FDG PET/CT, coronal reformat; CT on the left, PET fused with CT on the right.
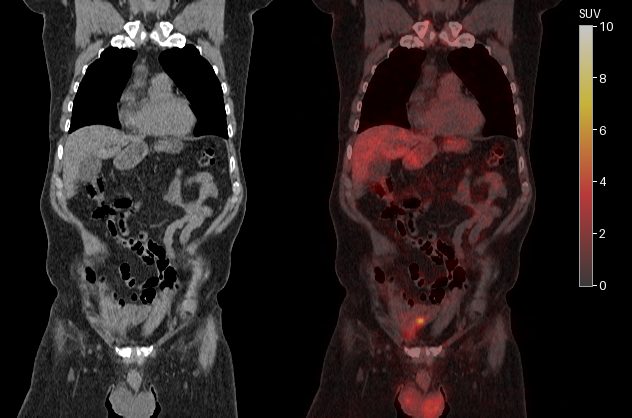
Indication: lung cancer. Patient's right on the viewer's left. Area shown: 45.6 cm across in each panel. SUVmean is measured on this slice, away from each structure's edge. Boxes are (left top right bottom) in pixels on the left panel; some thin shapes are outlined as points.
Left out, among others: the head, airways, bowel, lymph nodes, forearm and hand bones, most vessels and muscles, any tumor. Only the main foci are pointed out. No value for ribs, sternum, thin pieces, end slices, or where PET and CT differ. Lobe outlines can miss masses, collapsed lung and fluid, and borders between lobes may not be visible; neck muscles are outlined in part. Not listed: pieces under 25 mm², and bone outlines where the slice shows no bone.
The plane lies in the front part of the trunk.
On this slice:
- Gallbladder: (78 154 100 181); SUVmean about 1.3
- Liver: outline 88,126 111,127 124,135 138,135 142,137 142,140 129,140 120,146 119,153 116,155 99,158 89,153 84,156 78,165 74,194 67,198 63,181 64,146 68,135 81,127; SUVmean about 2.4
- Right middle lobe: (68 82 123 132); SUVmean about 0.4
- Left upper lobe: (159 45 226 136); SUVmean about 0.4
- Right upper lobe: (82 47 135 85); SUVmean about 0.4
- Stomach: (114 141 150 168) and (153 139 182 153); SUVmean about 2.2
- Myocardium: (158 96 196 134); SUVmean about 1.0
- Right atrium: (117 86 133 123); SUVmean about 0.8
- Left ventricle: (166 101 189 130); SUVmean about 1.3
- Right ventricle: (129 82 172 134); SUVmean about 1.3
- Pulmonary artery: (151 73 170 85); SUVmean about 1.2
- Left pubic bone near the pubic tubercle: (137 347 151 355)
- Right pubic bone near the pubic tubercle: (115 349 130 355)
- Left clavicle: (160 22 171 36); SUVmean about 1.4
- Right clavicle: (124 21 138 38); SUVmean about 1.7
- Sternum: (151 32 164 44) and (140 32 144 38)
- Right ribs: (111 36 121 48) and (98 49 102 55) and (82 66 86 74) and (74 82 78 91) and (68 101 71 111) and (65 120 69 130) and (58 144 61 158)
- Left ribs: (174 34 184 48) and (197 47 202 55) and (213 66 217 74) and (221 84 225 93) and (225 105 228 113) and (227 126 231 136) and (230 157 234 170)
Further areas of uptake in the abdomen or pelvis: (128 319 134 325); peak SUV 6.9 in this picture.